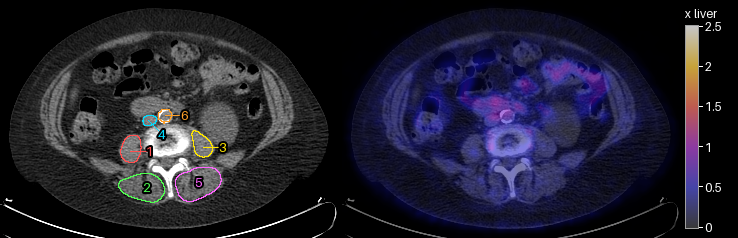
[18F]FDG PET/CT, axial slice; CT on the left, PET fused with CT on the right.
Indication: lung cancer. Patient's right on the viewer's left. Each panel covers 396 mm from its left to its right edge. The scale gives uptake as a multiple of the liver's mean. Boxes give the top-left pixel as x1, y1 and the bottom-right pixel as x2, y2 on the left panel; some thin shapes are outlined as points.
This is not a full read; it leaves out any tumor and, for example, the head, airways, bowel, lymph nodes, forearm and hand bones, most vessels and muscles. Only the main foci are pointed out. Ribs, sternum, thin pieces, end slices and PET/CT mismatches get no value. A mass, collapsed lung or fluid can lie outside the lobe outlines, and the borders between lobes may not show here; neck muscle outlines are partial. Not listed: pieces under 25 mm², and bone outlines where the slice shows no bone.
The slice passes through the abdomen.
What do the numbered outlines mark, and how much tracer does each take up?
1: right psoas, mean uptake 0.3 times the liver's
2: right deep back muscles, mean uptake 0.3 times the liver's
3: left psoas, mean uptake 0.3 times the liver's
4: inferior vena cava
5: left deep back muscles, mean uptake 0.3 times the liver's
6: aorta
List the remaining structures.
Vertebrae (parts of two levels): x1=145 y1=141 x2=185 y2=156 and x1=179 y1=158 x2=189 y2=170 and x1=148 y1=160 x2=155 y2=167 and outline 177,164 180,164 183,168 176,171 171,177 172,195 169,197 165,178 158,171 154,171 153,167 160,167 167,172